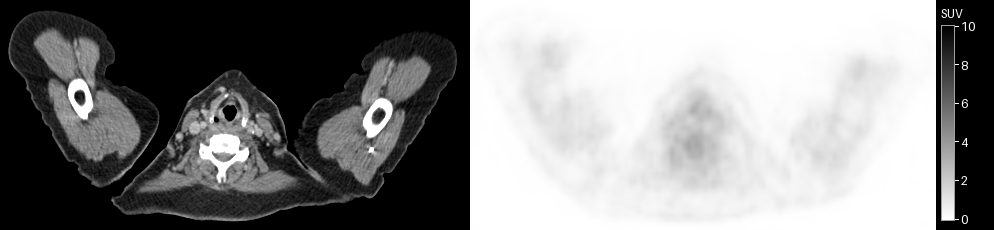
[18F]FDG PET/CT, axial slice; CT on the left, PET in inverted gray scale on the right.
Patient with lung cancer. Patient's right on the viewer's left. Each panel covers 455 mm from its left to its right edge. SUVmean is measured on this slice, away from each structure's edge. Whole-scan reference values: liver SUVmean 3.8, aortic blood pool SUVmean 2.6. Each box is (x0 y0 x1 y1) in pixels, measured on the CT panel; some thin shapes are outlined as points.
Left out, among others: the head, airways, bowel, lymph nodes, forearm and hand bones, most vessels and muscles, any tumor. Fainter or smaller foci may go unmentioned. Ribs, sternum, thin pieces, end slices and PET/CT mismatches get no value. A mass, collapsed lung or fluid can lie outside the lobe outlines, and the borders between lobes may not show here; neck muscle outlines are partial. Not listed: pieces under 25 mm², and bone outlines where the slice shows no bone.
Level of the middle cervical spine.
Left deep back muscles (part): (230 169 241 181). Left humerus (363 97 392 136): SUVmean 0.7. Right humerus, (68 78 91 117), SUVmean 0.7. The cervical vertebrae (parts of two levels) are at (216 134 234 144) and outline 213,136 224,148 235,137 238,139 238,153 247,148 246,158 235,159 224,169 224,181 223,176 218,181 219,168 213,160 202,158 199,153 201,143 209,146.